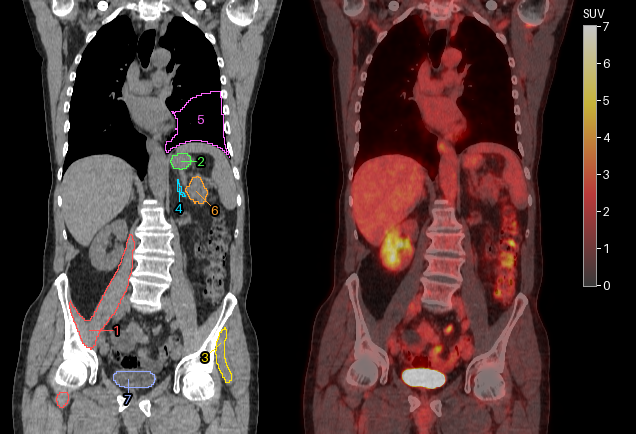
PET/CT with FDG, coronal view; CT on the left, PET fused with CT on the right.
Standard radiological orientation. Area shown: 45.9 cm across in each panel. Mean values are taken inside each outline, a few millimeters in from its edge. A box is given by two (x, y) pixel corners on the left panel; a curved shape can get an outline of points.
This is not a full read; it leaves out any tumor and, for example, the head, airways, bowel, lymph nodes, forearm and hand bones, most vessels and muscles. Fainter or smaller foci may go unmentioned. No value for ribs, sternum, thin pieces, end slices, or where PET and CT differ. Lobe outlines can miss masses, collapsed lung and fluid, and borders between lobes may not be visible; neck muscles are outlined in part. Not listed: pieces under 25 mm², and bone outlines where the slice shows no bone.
The plane lies in the middle of the trunk.
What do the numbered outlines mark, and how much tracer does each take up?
1: right iliopsoas, SUVmean 0.6
2: stomach, SUVmean 2.5, similar to the liver
3: left gluteus minimus, SUVmean 0.8
4: left adrenal gland
5: left lower lobe, SUVmean 0.6, well below the liver
6: pancreas, SUVmean 1.6, below the liver
7: urinary bladder, peak above SUV 7, the top of the scale
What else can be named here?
Right adrenal gland: (127, 190)-(134, 205)
Right kidney: (88, 220)-(127, 271); SUVmean 3.6, above the liver
Liver: (62, 155)-(132, 245); SUVmean 2.5
Right lower lobe: (62, 107)-(148, 178); SUVmean 0.7, well below the liver
Right middle lobe: (69, 83)-(125, 118); SUVmean 0.5, well below the liver
Left upper lobe: (159, 18)-(220, 111); SUVmean 0.5, well below the liver
Right upper lobe: (74, 16)-(135, 87); SUVmean 0.4, well below the liver
Spleen: outline (190, 142) (209, 144) (223, 153) (228, 162) (235, 186) (235, 206) (233, 208) (225, 208) (222, 205) (218, 194) (218, 186) (211, 178) (214, 164) (212, 155) (209, 152) (177, 152) (179, 146); SUVmean 2.0, below the liver
Left atrium: (131, 98)-(166, 131); SUVmean 2.1, below the liver
Aorta: (147, 146)-(167, 199) and (151, 49)-(170, 66); SUVmean 2.2, similar to the liver
Left iliac artery: (171, 322)-(176, 329)
Left external iliac artery: (177, 344)-(181, 349)
Right iliac artery: (115, 307)-(123, 321)
Right external iliac artery: (98, 336)-(104, 343)
Left iliac vein: (160, 297)-(172, 315); SUVmean 1.9, below the liver
Left external iliac vein: (171, 348)-(180, 359); SUVmean 2.2, similar to the liver
Right iliac vein: (120, 295)-(129, 308)
Right external iliac vein: (99, 343)-(107, 354)
Portal and splenic vein: (182, 176)-(186, 185)
Pulmonary artery: (133, 74)-(165, 94); SUVmean 2.0, below the liver
Left gluteus medius: (226, 309)-(246, 379); SUVmean 0.7
Right gluteus medius: (26, 286)-(56, 373); SUVmean 0.7
Right gluteus minimus: outline (57, 306) (61, 307) (64, 325) (63, 335) (56, 354) (43, 368) (55, 333) (55, 311); SUVmean 0.7
Left iliopsoas: outline (175, 235) (178, 239) (182, 270) (192, 295) (196, 326) (199, 327) (220, 304) (221, 306) (221, 312) (214, 328) (198, 349) (190, 354) (185, 354) (182, 350) (182, 336) (172, 314) (169, 296) (172, 282) (171, 267) (176, 256) (172, 247) and (204, 406)-(214, 421); SUVmean 0.7
Left ilium and acetabulum: outline (227, 293) (233, 295) (235, 303) (218, 332) (213, 346) (210, 372) (190, 373) (185, 379) (179, 379) (178, 391) (175, 393) (173, 383) (177, 365) (183, 357) (199, 350) (205, 339) (210, 335) (222, 314); SUVmean 0.9
Left pubic bone: (138, 399)-(149, 415); SUVmean 0.9
Right ilium and acetabulum: outline (60, 274) (65, 274) (67, 306) (78, 338) (81, 343) (93, 351) (96, 357) (98, 375) (92, 384) (89, 382) (90, 373) (87, 370) (84, 370) (79, 364) (67, 363) (63, 357) (65, 318) (62, 304) (58, 298) (57, 286) (54, 284) (55, 279); SUVmean 0.8
Right pubic bone: (117, 395)-(128, 410); SUVmean 1.2
Left clavicle: (196, 2)-(204, 10)
Right clavicle: (97, 2)-(106, 10)
Left femur: (183, 371)-(213, 400); SUVmean 0.4
Right femur: (55, 360)-(86, 387); SUVmean 0.5
Left humerus: (226, 0)-(257, 25); SUVmean 0.3
Right humerus: (52, 0)-(72, 17); SUVmean 0.4
Vertebrae (parts of six levels): (139, 2)-(159, 20) and (145, 200)-(153, 203) and (137, 207)-(169, 229) and (136, 232)-(173, 254) and (132, 255)-(173, 280) and (129, 278)-(167, 305); SUVmean 1.6
Right ribs: (128, 4)-(135, 8) and (102, 7)-(120, 24) and (86, 32)-(95, 43) and (75, 56)-(80, 64) and (70, 74)-(75, 82) and (67, 88)-(72, 96) and (64, 102)-(68, 111) and (64, 121)-(68, 133) and (63, 142)-(67, 155) and (57, 169)-(61, 178) and (58, 197)-(61, 205) and (63, 230)-(65, 238)
Left ribs: (162, 5)-(167, 11) and (183, 12)-(196, 25) and (205, 33)-(214, 43) and (217, 58)-(222, 66) and (220, 77)-(224, 83) and (221, 91)-(226, 99) and (223, 105)-(228, 115) and (224, 123)-(229, 133) and (227, 144)-(232, 155) and (233, 169)-(238, 178) and (237, 195)-(240, 205) and (234, 230)-(237, 236)
Increased uptake in or close to the right kidney lies at (91, 232)-(118, 266); peak SUV 6.7 in this picture.
There is also increased uptake at (215, 255)-(220, 264), (144, 346)-(149, 350), (218, 241)-(222, 245) and (156, 327)-(159, 331) (highest among them: peak SUV 5.6 in this picture), outside the named organs.